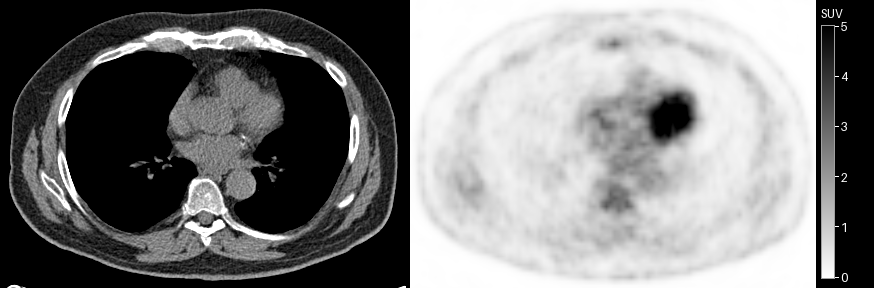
18F-FDG PET/CT, axial view; left: CT; right: PET, darker meaning more uptake.
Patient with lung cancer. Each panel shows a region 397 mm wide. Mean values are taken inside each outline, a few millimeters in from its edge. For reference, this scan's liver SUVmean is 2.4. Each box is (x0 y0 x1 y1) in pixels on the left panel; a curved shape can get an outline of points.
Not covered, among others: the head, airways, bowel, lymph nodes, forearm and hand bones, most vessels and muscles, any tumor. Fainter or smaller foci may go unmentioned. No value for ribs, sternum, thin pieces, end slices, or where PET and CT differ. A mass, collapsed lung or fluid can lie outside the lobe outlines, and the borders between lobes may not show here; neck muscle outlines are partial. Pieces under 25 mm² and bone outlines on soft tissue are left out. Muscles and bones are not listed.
Chest.
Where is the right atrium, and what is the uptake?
At (166 89 190 132); SUVmean 1.6, below the liver.
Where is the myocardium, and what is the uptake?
At (234 89 285 139); above SUV 5, the top of the scale.
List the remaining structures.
Right ventricle: (206 66 259 107); SUVmean 1.5, below the liver
Right middle lobe: (66 52 194 145); SUVmean 0.4, well below the liver
Left atrium: (183 134 244 168); SUVmean 2.0, below the liver
Right lower lobe: (66 126 196 232); SUVmean 0.6, well below the liver
Left upper lobe: (257 51 347 153); SUVmean 0.4, well below the liver
Aorta: (189 100 227 132) and (226 169 256 199); SUVmean 1.9, below the liver
Left lower lobe: (235 120 348 232); SUVmean 0.5, well below the liver